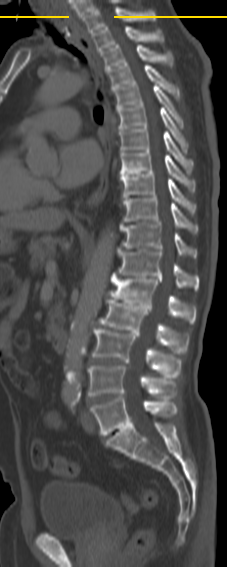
Sagittal CT along the spine; the yellow line, broken over the vertebra, marks the level of the next picture.
The slice is at T1.
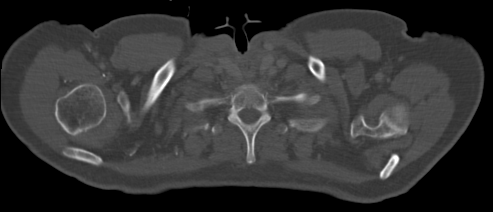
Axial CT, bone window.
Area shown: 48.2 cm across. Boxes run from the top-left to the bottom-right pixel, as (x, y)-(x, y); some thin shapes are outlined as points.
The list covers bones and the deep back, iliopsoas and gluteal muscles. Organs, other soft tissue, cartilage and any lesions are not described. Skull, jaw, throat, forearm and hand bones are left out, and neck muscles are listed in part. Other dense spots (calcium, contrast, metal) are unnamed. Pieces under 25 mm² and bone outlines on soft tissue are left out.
Part of C7: (237, 84)-(257, 92). T1: (228, 92)-(270, 163). The part of T2 is at (212, 124)-(220, 132) and (277, 124)-(287, 132). Left rib 1 at (270, 93)-(319, 103). Left rib 2: (290, 119)-(325, 131). Right rib 1: (186, 98)-(227, 111). Right rib 2: (198, 124)-(208, 128). Left clavicle at (308, 55)-(326, 83). Right clavicle: outline (172, 58) (175, 62) (174, 72) (155, 101) (143, 111) (157, 71). Left humerus at (389, 104)-(408, 123). The right humerus is at (55, 83)-(106, 135). Left scapula at (351, 109)-(407, 139) and (379, 154)-(399, 178). Right scapula at (64, 147)-(101, 165) and (118, 93)-(135, 126). Left paraspinal muscles at (257, 127)-(285, 157). Right paraspinal muscles at (214, 126)-(242, 155).